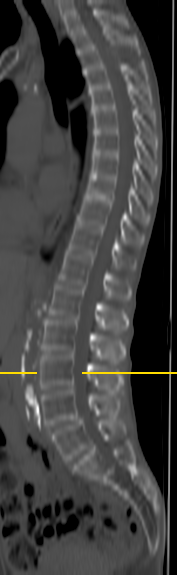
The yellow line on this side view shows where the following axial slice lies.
The slice is at L3.
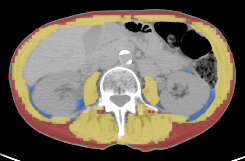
Axial CT, soft-tissue window, with three tissues tinted.
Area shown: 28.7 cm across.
Body composition at L3:
Blue: visceral fat, 7 cm²
Red: subcutaneous fat, 45 cm²
Yellow: skeletal muscle, 95 cm²